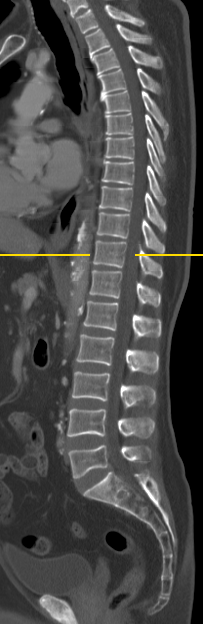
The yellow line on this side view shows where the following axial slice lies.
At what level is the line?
The line crosses the T11 vertebral body.
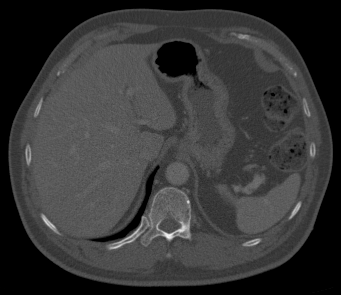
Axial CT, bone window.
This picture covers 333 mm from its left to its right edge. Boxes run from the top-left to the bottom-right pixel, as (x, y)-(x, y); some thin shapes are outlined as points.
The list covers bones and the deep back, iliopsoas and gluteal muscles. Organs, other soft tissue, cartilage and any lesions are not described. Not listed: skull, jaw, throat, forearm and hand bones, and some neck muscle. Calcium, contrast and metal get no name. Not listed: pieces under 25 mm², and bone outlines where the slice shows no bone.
T11 vertebra at (141, 187)-(190, 246). The left 8th rib is at (302, 97)-(309, 115). Left 9th rib: (310, 142)-(315, 155). Left 10th rib at (288, 201)-(301, 218). Left 11th rib: (244, 238)-(261, 246). Right 8th rib: (34, 97)-(43, 115). The right 9th rib is at (25, 144)-(30, 163). Right 10th rib at (41, 213)-(60, 233). The right 11th rib is at outline (145, 216) (148, 226) (142, 233) (129, 243) (107, 249) (108, 244) (118, 242) (135, 232). Left deep back muscles at (174, 238)-(241, 266). Right deep back muscles: (99, 241)-(164, 266).